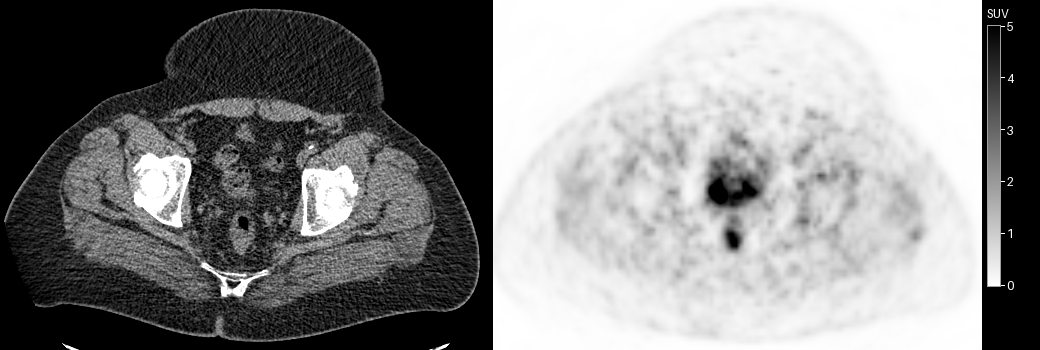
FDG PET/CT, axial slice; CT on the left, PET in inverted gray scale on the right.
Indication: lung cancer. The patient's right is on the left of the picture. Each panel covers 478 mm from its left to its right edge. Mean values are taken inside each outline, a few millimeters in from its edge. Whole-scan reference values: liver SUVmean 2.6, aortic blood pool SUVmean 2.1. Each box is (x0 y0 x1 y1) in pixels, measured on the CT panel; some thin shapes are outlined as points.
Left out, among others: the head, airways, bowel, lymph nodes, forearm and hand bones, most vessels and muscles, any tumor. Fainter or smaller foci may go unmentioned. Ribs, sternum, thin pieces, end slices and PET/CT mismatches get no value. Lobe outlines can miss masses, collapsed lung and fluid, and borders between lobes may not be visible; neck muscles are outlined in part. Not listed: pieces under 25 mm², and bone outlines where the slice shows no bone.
Pelvis.
The bladder is at (238 131 249 138). The left external iliac or femoral artery is at (308 144 317 154). Right external iliac or femoral artery: (175 135 183 141). The left external iliac or femoral vein is at (297 149 310 164). Right external iliac or femoral vein at (184 139 196 152). Left gluteus maximus (251 235 422 305): mean SUV 0.9. Right gluteus maximus, (71 215 207 298), mean SUV 0.8. Left gluteus medius, (365 178 425 238), mean SUV 1.2. The right gluteus medius is at (63 155 110 215), mean SUV 1.1. Left gluteus minimus outline 380,167 387,173 387,183 376,212 359,228 345,231 365,201 372,173: mean SUV 0.8. The right gluteus minimus is at (106 173 143 215), mean SUV 0.9. The left iliopsoas muscle is at (312 136 366 166), mean SUV 1.0. Right iliopsoas muscle, (129 122 180 154), mean SUV 0.9. Left iliac bone and acetabulum, (301 165 356 235), mean SUV 1.3. Right iliac bone and acetabulum, (135 153 191 226), mean SUV 0.9. Sacrum at outline 203,262 220,272 248,275 267,270 268,274 252,278 242,295 233,292 223,295 223,282 216,274 203,268. Left femur: (326 187 349 211). The right femur is at (134 169 167 198).
There is also increased uptake at (234 231 245 247) (peak above the display maximum of SUV 5), outside the named organs. Uptake is also increased at (215 175 264 205) (peak above the display maximum of SUV 5).